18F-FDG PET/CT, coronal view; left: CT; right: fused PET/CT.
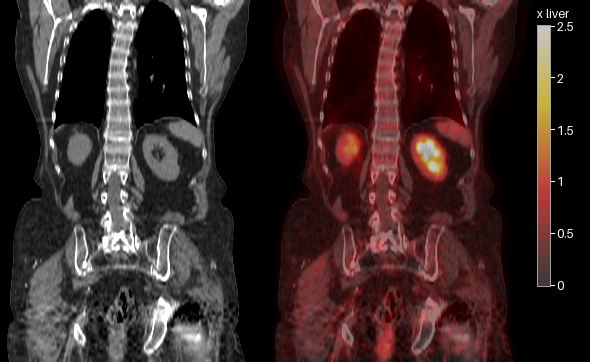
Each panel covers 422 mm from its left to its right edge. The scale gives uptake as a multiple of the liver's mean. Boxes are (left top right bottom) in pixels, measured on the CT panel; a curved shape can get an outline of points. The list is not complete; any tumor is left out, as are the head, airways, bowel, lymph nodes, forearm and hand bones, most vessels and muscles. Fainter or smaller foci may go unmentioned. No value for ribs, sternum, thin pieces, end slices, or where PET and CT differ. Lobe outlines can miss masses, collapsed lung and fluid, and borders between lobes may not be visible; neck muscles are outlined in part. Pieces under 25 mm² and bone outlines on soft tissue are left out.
The plane lies in the back part of the trunk.
[{"structure": "left kidney", "location": "(143 134 179 180)", "uptake": "mean uptake 1.7 times the liver's"}, {"structure": "right kidney", "location": "(68 134 91 164)"}, {"structure": "left lower lobe", "location": "(134 19 195 127)", "uptake": "mean uptake 0.3 times the liver's"}, {"structure": "right lower lobe", "location": "(56 44 109 127)", "uptake": "mean uptake 0.2 times the liver's"}, {"structure": "left upper lobe", "location": "(143 3 181 40)", "uptake": "mean uptake 0.2 times the liver's"}, {"structure": "right upper lobe", "location": "(69 9 109 49)", "uptake": "mean uptake 0.2 times the liver's"}, {"structure": "spleen", "location": "(169 122 202 146)", "uptake": "mean uptake 0.7 times the liver's"}, {"structure": "left deep back muscles", "location": "(130 0 139 2)"}, {"structure": "right deep back muscles", "location": "(107 0 120 5)"}, {"structure": "left gluteus maximus", "location": "(194 287 220 330)", "uptake": "mean uptake 0.3 times the liver's"}, {"structure": "right gluteus maximus", "location": "(27 253 64 361)", "uptake": "mean uptake 0.4 times the liver's"}, {"structure": "left gluteus medius", "location": "(170 234 199 289)", "uptake": "mean uptake 0.3 times the liver's"}, {"structure": "right gluteus medius", "location": "(65 234 74 261)"}, {"structure": "left psoas", "location": "(132 159 143 202)"}, {"structure": "right psoas", "location": "(92 156 99 186)"}, {"structure": "left hip bone", "location": "(143 296 175 355)", "uptake": "mean uptake 0.3 times the liver's"}, {"structure": "left ilium", "location": "(153 225 176 280)", "uptake": "mean uptake 0.4 times the liver's"}, {"structure": "right ilium", "location": "(75 228 88 274)", "uptake": "mean uptake 0.4 times the liver's"}, {"structure": "right ischium", "location": "(74 321 85 345)"}, {"structure": "sacrum", "location": "(88 240 154 274)", "uptake": "mean uptake 0.3 times the liver's"}, {"structure": "left femur", "location": "(187 334 200 345)"}, {"structure": "left humerus", "location": "(216 0 221 5) and (226 0 229 2)"}, {"structure": "left scapula", "location": "outline 192,6 194,6 195,9 200,9 202,6 202,8 205,9 206,12 206,18 204,22 204,83 206,87 205,93 200,93 200,90 202,89 204,83 205,74 204,31 202,22 199,18 197,18 195,12 192,11"}, {"structure": "right scapula", "location": "outline 43,0 49,0 56,19 66,19 67,16 71,16 69,21 59,21 55,28 47,62 46,83 44,83 45,72 54,22"}, {"structure": "vertebrae (parts of 16 levels)", "location": "(120 3 135 8) and (109 3 122 15) and (130 9 135 18) and (128 22 133 24) and (116 22 133 40) and (112 37 130 52) and (110 50 128 65) and (109 62 125 74) and (108 75 126 89) and (108 90 128 102) and (108 103 130 121) and (106 122 131 133) and (104 137 131 149) and (104 150 129 171) and (103 172 110 183) and (119 172 126 183) and (121 190 127 202) and (101 193 107 202) and (123 206 133 221) and (100 212 110 224) and (105 222 135 242) and (104 225 109 230)", "uptake": "mean uptake 0.5 times the liver's"}, {"structure": "right ribs", "location": "(83 3 109 11) and (113 19 115 24) and (69 22 76 30) and (64 37 68 46) and (60 56 64 65) and (58 72 61 80) and (56 90 58 99) and (52 112 55 121) and (50 137 52 149) and (56 165 58 174)"}, {"structure": "left ribs", "location": "(139 6 142 11) and (176 9 180 18) and (181 25 186 33) and (184 41 188 49) and (186 59 189 68) and (186 72 190 83) and (187 90 191 99) and (195 115 199 124) and (203 150 206 158)"}]
On PET there is increased uptake at (149 140 170 161) and (161 162 169 171), in or next to the left kidney (highest among them: peak above 2.5 times the liver's mean, the top of the scale).